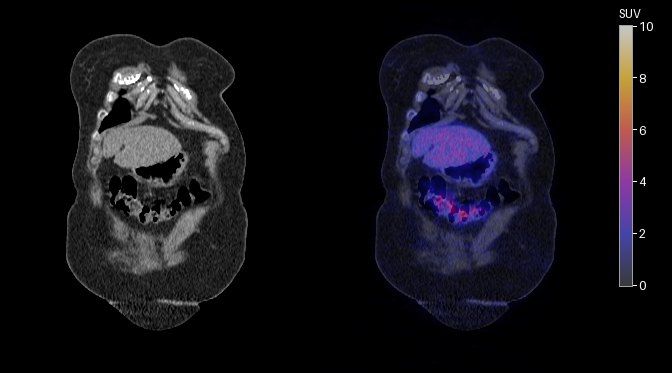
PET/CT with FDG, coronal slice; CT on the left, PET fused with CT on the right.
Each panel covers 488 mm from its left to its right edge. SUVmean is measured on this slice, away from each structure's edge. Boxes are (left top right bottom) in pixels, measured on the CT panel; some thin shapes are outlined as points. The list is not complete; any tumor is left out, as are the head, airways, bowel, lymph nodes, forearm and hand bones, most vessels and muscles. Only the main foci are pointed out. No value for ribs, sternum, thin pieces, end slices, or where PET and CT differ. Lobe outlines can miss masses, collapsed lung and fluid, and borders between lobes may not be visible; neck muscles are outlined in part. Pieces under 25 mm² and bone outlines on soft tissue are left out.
The plane lies in the front part of the trunk.
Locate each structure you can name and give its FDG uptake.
The liver is at (103 126 180 168), mean SUV 2.7. Middle lobe of the right lung at outline 119,101 120,105 122,103 124,111 127,112 128,119 100,130 104,120 118,108. Stomach with its contents (132 152 187 186): mean SUV 1.6, below the liver. Right ribs at (108 92 110 100) and (98 111 107 117).
There is also increased uptake at (150 210 155 218) and (139 202 144 211) (highest among them: SUV up to 5.1 here), outside the named organs.